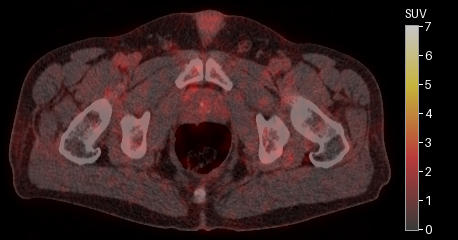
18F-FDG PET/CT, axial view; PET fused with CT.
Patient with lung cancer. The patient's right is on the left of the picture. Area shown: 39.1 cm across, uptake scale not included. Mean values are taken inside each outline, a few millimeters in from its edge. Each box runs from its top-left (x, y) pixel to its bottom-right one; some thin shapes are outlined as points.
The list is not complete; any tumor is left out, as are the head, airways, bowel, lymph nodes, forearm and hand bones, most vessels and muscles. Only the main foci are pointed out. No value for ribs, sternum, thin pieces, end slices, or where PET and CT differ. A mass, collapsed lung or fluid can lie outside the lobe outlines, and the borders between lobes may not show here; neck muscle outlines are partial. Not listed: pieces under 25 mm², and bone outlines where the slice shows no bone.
Pelvic level.
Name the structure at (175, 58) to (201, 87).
Right pubic bone, SUVmean about 1.2.
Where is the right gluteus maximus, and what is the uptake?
At (38, 159) to (181, 215); SUVmean about 0.5.
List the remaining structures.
Left pubic bone: (205, 58) to (232, 90); SUVmean about 1.1
Left iliopsoas: (284, 64) to (331, 107); SUVmean about 0.6
Right ischium: (121, 111) to (149, 158); SUVmean about 0.9
Right femoral vein: (127, 56) to (137, 64)
Left ischium: (256, 114) to (289, 163); SUVmean about 0.9
Right iliopsoas: (79, 61) to (118, 93); SUVmean about 0.7
Left femur: (286, 93) to (348, 167); SUVmean about 0.5
Coccyx or lowest sacrum: (195, 187) to (204, 201)
Right femur: (59, 96) to (113, 164); SUVmean about 0.5
Left gluteus maximus: (219, 159) to (368, 217); SUVmean about 0.5
Left femoral vein: (270, 61) to (280, 70)
Right femoral artery: (115, 53) to (124, 63)
Left femoral artery: (281, 59) to (289, 69)